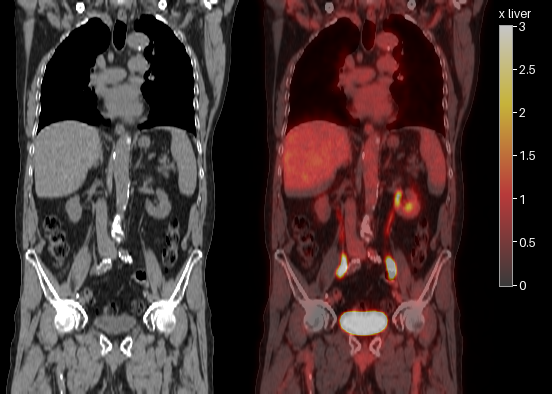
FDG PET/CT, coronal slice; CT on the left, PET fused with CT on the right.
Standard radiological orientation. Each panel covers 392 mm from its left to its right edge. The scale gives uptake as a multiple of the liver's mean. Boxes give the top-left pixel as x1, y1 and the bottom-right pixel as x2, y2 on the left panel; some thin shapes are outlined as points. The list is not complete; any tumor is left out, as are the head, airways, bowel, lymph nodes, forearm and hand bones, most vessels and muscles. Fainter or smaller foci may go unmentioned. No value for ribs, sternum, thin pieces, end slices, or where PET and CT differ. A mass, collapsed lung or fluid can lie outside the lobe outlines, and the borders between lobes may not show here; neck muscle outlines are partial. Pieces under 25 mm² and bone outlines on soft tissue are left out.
The plane lies in the middle of the trunk.
Left adrenal gland: x1=136 y1=153 x2=142 y2=168. The right adrenal gland is at x1=95 y1=150 x2=102 y2=165. The urinary bladder is at x1=95 y1=316 x2=135 y2=334, peak above 3 times the liver's mean, the top of the scale. The left kidney is at x1=146 y1=188 x2=170 y2=218. Right kidney: x1=65 y1=197 x2=81 y2=224. Liver x1=34 y1=122 x2=99 y2=196: here 1.0 times the whole liver's mean. Left lower lobe, x1=139 y1=81 x2=195 y2=133, mean uptake 0.2 times the liver's. Right lower lobe, x1=37 y1=94 x2=99 y2=130 and x1=104 y1=119 x2=108 y2=124, mean uptake 0.2 times the liver's. Right middle lobe, x1=40 y1=81 x2=95 y2=102, mean uptake 0.2 times the liver's. Left upper lobe, x1=134 y1=16 x2=193 y2=96, mean uptake 0.2 times the liver's. The right upper lobe is at x1=42 y1=19 x2=109 y2=90, mean uptake 0.2 times the liver's. Pancreas: x1=158 y1=166 x2=167 y2=177. Spleen, x1=164 y1=125 x2=196 y2=196, mean uptake 0.7 times the liver's. The stomach is at x1=138 y1=134 x2=149 y2=146. The left atrium is at x1=106 y1=84 x2=140 y2=118, mean uptake 0.8 times the liver's. Right atrium: x1=104 y1=113 x2=108 y2=118. The aorta is at x1=113 y1=131 x2=130 y2=240 and x1=129 y1=34 x2=149 y2=46, mean uptake 0.8 times the liver's. Left common iliac artery: x1=119 y1=247 x2=130 y2=262. Left iliac artery at x1=143 y1=291 x2=148 y2=296. Right iliac artery at x1=95 y1=260 x2=110 y2=274. The right external iliac artery is at x1=76 y1=294 x2=79 y2=299. Left common iliac vein: x1=109 y1=247 x2=116 y2=259. The left external iliac or femoral vein is at x1=147 y1=294 x2=152 y2=302. The right common iliac vein is at x1=99 y1=247 x2=108 y2=259. Right iliac or femoral vein at x1=78 y1=297 x2=83 y2=305. Inferior vena cava, x1=96 y1=200 x2=108 y2=243 and x1=109 y1=116 x2=112 y2=118, mean uptake 0.7 times the liver's. Portal and splenic vein: x1=160 y1=153 x2=166 y2=162. The pulmonary artery is at x1=95 y1=69 x2=124 y2=83 and x1=128 y1=59 x2=147 y2=71, mean uptake 0.8 times the liver's. The left gluteus medius is at x1=195 y1=281 x2=199 y2=296. Right gluteus medius: x1=25 y1=275 x2=30 y2=296. Left gluteus minimus x1=187 y1=269 x2=198 y2=305: mean uptake 0.4 times the liver's. Right gluteus minimus at x1=29 y1=266 x2=39 y2=302. Left iliopsoas, x1=146 y1=253 x2=185 y2=299 and x1=171 y1=322 x2=185 y2=346, mean uptake 0.5 times the liver's. Right iliopsoas, outline 82,247 86,247 88,253 86,274 80,284 75,285 74,299 62,299 50,284 43,271 43,266 56,278 59,285 65,285 76,256 and x1=40 y1=322 x2=55 y2=346, mean uptake 0.2 times the liver's. The left ilium and acetabulum are at outline 195,250 200,250 201,255 197,262 194,262 191,266 181,299 173,306 173,309 162,313 160,321 155,327 147,327 143,321 143,316 149,306 152,303 158,303 159,300 170,299 178,287 180,278 183,277 183,272 186,271 190,256, mean uptake 0.4 times the liver's. Left pubic bone: x1=120 y1=338 x2=132 y2=355. Right ilium and acetabulum, outline 27,250 33,250 35,253 40,268 57,294 58,299 73,300 74,303 78,303 81,306 87,319 83,327 76,327 74,321 71,321 62,312 57,312 53,303 46,299 39,275 32,263 26,259, mean uptake 0.2 times the liver's. Right pubic bone at x1=100 y1=335 x2=111 y2=355. Left clavicle: x1=159 y1=0 x2=165 y2=8. Right clavicle: x1=76 y1=3 x2=83 y2=12. Left femur, x1=156 y1=313 x2=175 y2=330, mean uptake 0.2 times the liver's. Right femur x1=55 y1=310 x2=74 y2=330: mean uptake 0.1 times the liver's. The left humerus is at x1=205 y1=0 x2=218 y2=8. Vertebra: x1=117 y1=0 x2=123 y2=2. Right ribs: x1=77 y1=19 x2=86 y2=27 and x1=61 y1=34 x2=67 y2=40 and x1=42 y1=66 x2=44 y2=71 and x1=37 y1=78 x2=41 y2=87 and x1=36 y1=94 x2=39 y2=99 and x1=36 y1=106 x2=39 y2=115 and x1=33 y1=125 x2=36 y2=137 and x1=29 y1=144 x2=33 y2=155 and x1=29 y1=166 x2=31 y2=174. Left ribs: x1=156 y1=13 x2=166 y2=24 and x1=175 y1=31 x2=182 y2=40 and x1=186 y1=47 x2=190 y2=55 and x1=191 y1=59 x2=195 y2=68 and x1=194 y1=72 x2=197 y2=80 and x1=194 y1=84 x2=198 y2=93 and x1=194 y1=100 x2=198 y2=108 and x1=195 y1=119 x2=199 y2=127 and x1=197 y1=141 x2=201 y2=152 and x1=200 y1=169 x2=203 y2=177.
Increased uptake in or close to the left kidney lies at x1=147 y1=194 x2=151 y2=202 and x1=158 y1=206 x2=159 y2=209; brightest of these: peak above 3 times the liver's mean, the top of the scale.
Further areas of uptake in the abdomen or pelvis: x1=136 y1=256 x2=146 y2=277 and x1=87 y1=256 x2=97 y2=277; brightest of these: peak above 3 times the liver's mean, the top of the scale.